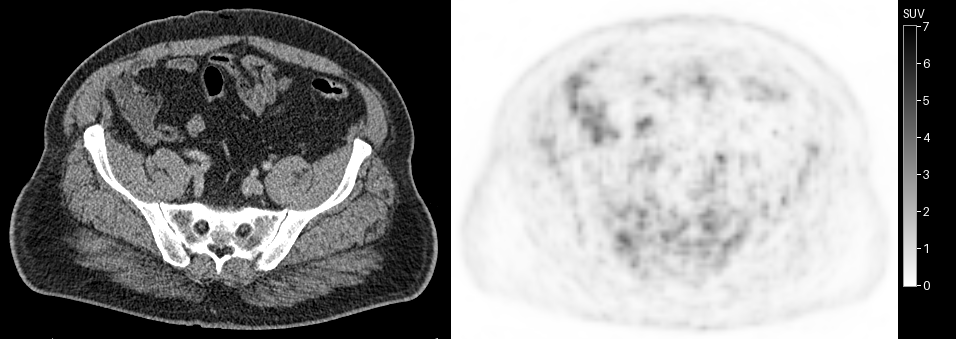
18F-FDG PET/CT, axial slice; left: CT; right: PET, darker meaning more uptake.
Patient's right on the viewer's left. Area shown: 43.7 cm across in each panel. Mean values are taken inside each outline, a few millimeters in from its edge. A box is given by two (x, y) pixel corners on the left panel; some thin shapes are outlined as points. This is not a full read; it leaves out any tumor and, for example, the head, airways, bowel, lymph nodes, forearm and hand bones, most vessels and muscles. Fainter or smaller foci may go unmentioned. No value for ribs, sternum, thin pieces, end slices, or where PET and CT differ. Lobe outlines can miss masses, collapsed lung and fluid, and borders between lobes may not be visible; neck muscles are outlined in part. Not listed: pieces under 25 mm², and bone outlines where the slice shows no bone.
The slice passes through the pelvis.
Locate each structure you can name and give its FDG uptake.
Anatomy and uptake:
- Left iliac artery: (263, 161)-(271, 169)
- Right iliac artery: (186, 150)-(206, 160)
- Left iliac vein: (244, 178)-(263, 194); SUVmean about 1.8
- Right iliac vein: (189, 164)-(202, 182)
- Left deep back muscles: (224, 260)-(251, 283); SUVmean about 0.9
- Right deep back muscles: (189, 255)-(214, 280); SUVmean about 1.1
- Left gluteus maximus: (263, 249)-(379, 302); SUVmean about 0.5
- Right gluteus maximus: (69, 230)-(171, 292); SUVmean about 0.5
- Left gluteus medius: (295, 164)-(393, 259); SUVmean about 0.5
- Right gluteus medius: (61, 156)-(151, 245); SUVmean about 0.5
- Left gluteus minimus: (337, 172)-(362, 208)
- Right gluteus minimus: (89, 158)-(111, 191)
- Left iliopsoas: (266, 139)-(353, 208); SUVmean about 0.7
- Right iliopsoas: (106, 138)-(186, 200); SUVmean about 0.8
- Left ilium: outline (357, 138) (371, 149) (357, 169) (353, 188) (339, 203) (309, 219) (274, 268) (260, 268) (267, 246) (277, 235) (289, 210) (316, 206) (338, 188) (354, 160) (354, 141); SUVmean about 1.7
- Right ilium: outline (95, 124) (102, 124) (108, 162) (120, 182) (149, 203) (162, 203) (162, 217) (179, 239) (188, 258) (185, 266) (173, 265) (164, 259) (146, 216) (128, 197) (107, 183) (96, 168) (84, 145) (84, 132); SUVmean about 1.6
- Sacrum: (161, 203)-(283, 272); SUVmean about 2.0